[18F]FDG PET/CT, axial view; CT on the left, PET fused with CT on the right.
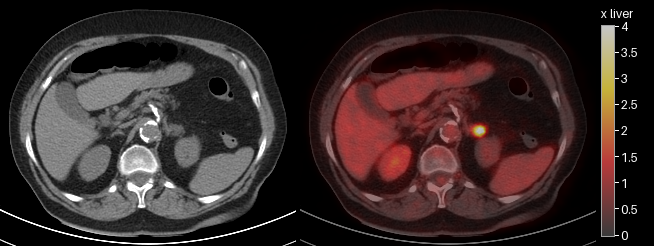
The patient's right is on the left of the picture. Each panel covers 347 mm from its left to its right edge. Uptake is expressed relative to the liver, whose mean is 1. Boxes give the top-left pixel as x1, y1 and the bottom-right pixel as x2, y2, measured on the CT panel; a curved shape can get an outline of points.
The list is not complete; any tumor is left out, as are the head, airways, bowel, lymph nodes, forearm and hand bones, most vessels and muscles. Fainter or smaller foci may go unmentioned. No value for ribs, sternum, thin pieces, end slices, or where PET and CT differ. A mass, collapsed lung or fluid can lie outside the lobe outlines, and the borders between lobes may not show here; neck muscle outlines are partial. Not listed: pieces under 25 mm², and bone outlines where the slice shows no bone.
Abdomen.
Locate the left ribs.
At x1=253 y1=92 x2=259 y2=105 and x1=258 y1=138 x2=265 y2=158 and x1=164 y1=182 x2=174 y2=187 and x1=199 y1=195 x2=219 y2=202.
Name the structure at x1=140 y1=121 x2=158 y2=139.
Aorta, mean uptake 0.9 times the liver's.
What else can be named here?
Portal and splenic vein: x1=118 y1=111 x2=127 y2=116 and x1=153 y1=102 x2=162 y2=107
Right adrenal gland: x1=110 y1=130 x2=122 y2=135
Spleen: x1=190 y1=147 x2=253 y2=194; mean uptake 0.9 times the liver's
Right deep back muscles: x1=82 y1=192 x2=135 y2=217; mean uptake 0.4 times the liver's
Right kidney: x1=78 y1=145 x2=111 y2=180; mean uptake 1.4 times the liver's
Pancreas: x1=132 y1=89 x2=175 y2=107
Vertebrae (parts of two levels): x1=121 y1=145 x2=156 y2=173 and outline 148,183 151,186 144,192 144,206 139,207 139,198 137,194 128,187 131,184 140,188
Inferior vena cava: x1=119 y1=122 x2=129 y2=128
Right ribs: x1=26 y1=136 x2=35 y2=162 and x1=109 y1=185 x2=116 y2=191 and x1=64 y1=193 x2=81 y2=201
Gallbladder: x1=55 y1=83 x2=89 y2=124; mean uptake 0.5 times the liver's
Left adrenal gland: x1=164 y1=122 x2=181 y2=134; no mean, as the focus overlaps it
Stomach: x1=141 y1=62 x2=193 y2=88; mean uptake 0.8 times the liver's
Left kidney: x1=174 y1=136 x2=199 y2=166; mean uptake 0.7 times the liver's
Left deep back muscles: x1=147 y1=188 x2=194 y2=216; mean uptake 0.3 times the liver's
Liver: x1=35 y1=85 x2=98 y2=179 and x1=78 y1=72 x2=152 y2=110; mean uptake on this slice 1.1 times the whole liver's mean
Focal uptake over the left adrenal gland, at x1=173 y1=125 x2=185 y2=136: peak above 4 times the liver's mean, the top of the scale.